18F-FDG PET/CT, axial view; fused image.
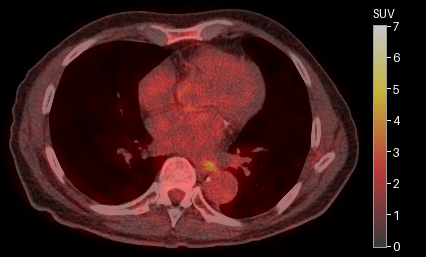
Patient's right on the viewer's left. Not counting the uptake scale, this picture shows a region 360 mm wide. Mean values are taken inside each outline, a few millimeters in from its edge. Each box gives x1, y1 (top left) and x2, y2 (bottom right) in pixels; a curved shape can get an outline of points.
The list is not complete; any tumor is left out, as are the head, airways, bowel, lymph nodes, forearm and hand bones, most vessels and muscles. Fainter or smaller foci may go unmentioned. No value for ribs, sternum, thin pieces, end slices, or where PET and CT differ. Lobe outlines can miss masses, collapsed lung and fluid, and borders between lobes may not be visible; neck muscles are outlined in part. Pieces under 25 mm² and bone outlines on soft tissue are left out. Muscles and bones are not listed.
The slice passes through the chest.
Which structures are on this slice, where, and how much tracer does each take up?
[{"structure": "left lower lobe", "location": "x1=220 y1=127 x2=309 y2=216", "uptake": "SUVmean 0.7"}, {"structure": "right lower lobe", "location": "x1=52 y1=127 x2=163 y2=204", "uptake": "SUVmean 0.7"}, {"structure": "right middle lobe", "location": "x1=50 y1=42 x2=169 y2=138", "uptake": "SUVmean 0.5"}, {"structure": "left upper lobe", "location": "x1=238 y1=37 x2=311 y2=141", "uptake": "SUVmean 0.5"}, {"structure": "myocardium", "location": "x1=209 y1=60 x2=266 y2=129", "uptake": "SUVmean 1.5"}, {"structure": "left atrium", "location": "x1=152 y1=108 x2=223 y2=156", "uptake": "SUVmean 2.1"}, {"structure": "right atrium", "location": "x1=138 y1=63 x2=174 y2=112", "uptake": "SUVmean 1.9"}, {"structure": "left ventricle", "location": "x1=203 y1=74 x2=254 y2=119", "uptake": "SUVmean 1.7"}, {"structure": "right ventricle", "location": "x1=183 y1=47 x2=240 y2=79", "uptake": "SUVmean 1.7"}, {"structure": "aorta", "location": "x1=204 y1=171 x2=237 y2=203 and x1=177 y1=80 x2=197 y2=104", "uptake": "SUVmean 2.3"}]